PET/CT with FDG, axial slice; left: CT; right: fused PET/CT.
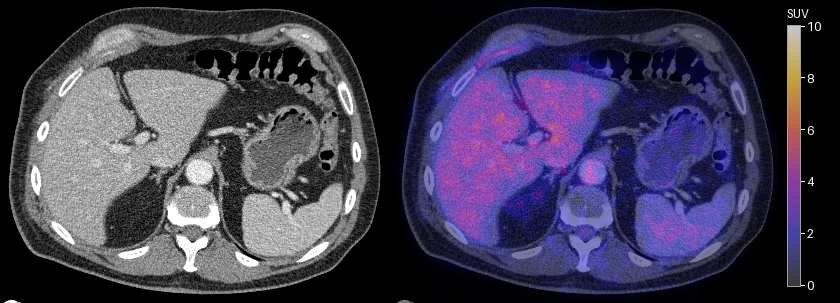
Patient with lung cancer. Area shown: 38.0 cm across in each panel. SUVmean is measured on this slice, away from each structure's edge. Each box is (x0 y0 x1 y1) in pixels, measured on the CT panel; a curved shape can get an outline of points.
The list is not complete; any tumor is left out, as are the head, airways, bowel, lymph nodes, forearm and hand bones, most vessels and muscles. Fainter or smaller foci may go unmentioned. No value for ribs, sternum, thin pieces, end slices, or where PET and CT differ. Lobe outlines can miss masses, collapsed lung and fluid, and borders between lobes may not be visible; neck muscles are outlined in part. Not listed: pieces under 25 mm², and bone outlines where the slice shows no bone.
Abdominal level.
[{"structure": "right adrenal gland", "location": "(148 170 166 184)"}, {"structure": "liver", "location": "(42 67 226 244)", "uptake": "SUVmean 3.4"}, {"structure": "spleen", "location": "(242 184 343 255)", "uptake": "SUVmean 2.3"}, {"structure": "stomach", "location": "(242 105 320 189)", "uptake": "SUVmean 1.8"}, {"structure": "aorta", "location": "(185 159 212 184)", "uptake": "SUVmean 3.2"}, {"structure": "inferior vena cava", "location": "(151 153 176 167)", "uptake": "SUVmean 3.5"}, {"structure": "portal and splenic vein", "location": "(108 144 130 153) and (134 131 149 144) and (282 201 290 215) and (285 190 300 201)"}, {"structure": "left deep back muscles", "location": "(197 245 252 280)", "uptake": "SUVmean 1.3"}, {"structure": "right deep back muscles", "location": "(125 242 183 272)", "uptake": "SUVmean 1.2"}, {"structure": "vertebra", "location": "(168 207 218 227) and (179 238 206 270)"}, {"structure": "right ribs", "location": "(59 68 81 95) and (37 122 47 140) and (31 167 39 192) and (53 222 73 243) and (119 247 147 258)"}, {"structure": "left ribs", "location": "(338 82 352 113) and (353 142 360 160) and (345 190 355 212) and (298 242 327 261) and (236 253 256 266)"}]